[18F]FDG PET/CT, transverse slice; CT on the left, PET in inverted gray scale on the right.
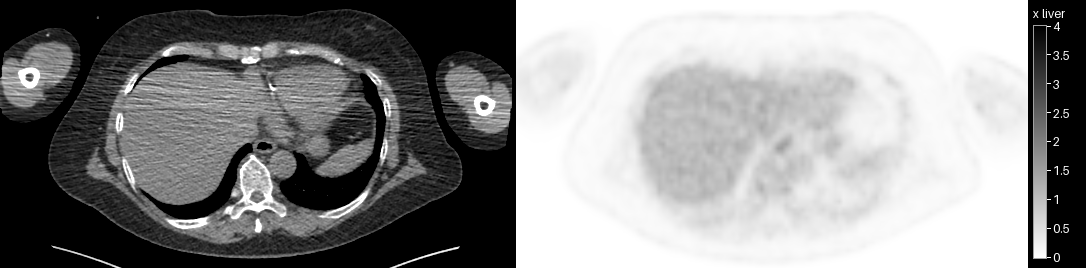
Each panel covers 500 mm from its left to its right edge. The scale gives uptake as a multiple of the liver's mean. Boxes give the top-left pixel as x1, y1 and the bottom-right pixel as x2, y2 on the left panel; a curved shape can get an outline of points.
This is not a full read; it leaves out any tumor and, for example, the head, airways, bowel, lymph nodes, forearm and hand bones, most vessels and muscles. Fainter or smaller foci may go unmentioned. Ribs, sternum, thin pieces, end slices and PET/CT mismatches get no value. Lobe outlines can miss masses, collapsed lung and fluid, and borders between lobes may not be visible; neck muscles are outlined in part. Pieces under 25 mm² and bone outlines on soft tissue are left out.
Lower chest and upper abdomen.
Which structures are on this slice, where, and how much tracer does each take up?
On this slice:
Liver: x1=123 y1=64 x2=258 y2=202; here 1.0 times the whole liver's mean
Left lower lobe: outline 382,113 384,129 380,155 374,172 357,196 340,207 327,210 304,207 285,196 281,185 293,178 298,169 298,156 302,154 311,157 315,169 324,174 340,173 360,162 370,152 375,119; mean uptake 0.4 times the liver's
Right lower lobe: outline 244,145 249,145 251,150 235,165 234,184 228,199 211,213 197,218 179,218 158,207 144,193 159,202 173,205 197,202 215,190 230,160; mean uptake 0.5 times the liver's
Right middle lobe: x1=146 y1=56 x2=188 y2=73
Left upper lobe: x1=364 y1=80 x2=383 y2=118
Spleen: x1=324 y1=142 x2=367 y2=170; mean uptake 0.6 times the liver's
Stomach: x1=313 y1=142 x2=323 y2=152
Myocardium: x1=308 y1=88 x2=340 y2=128
Right ventricle: x1=271 y1=66 x2=342 y2=113; mean uptake 0.9 times the liver's
Aorta: x1=270 y1=153 x2=297 y2=179; mean uptake 0.8 times the liver's
Inferior vena cava: x1=236 y1=122 x2=258 y2=144; mean uptake 1.1 times the liver's
Left deep back muscles: x1=263 y1=212 x2=311 y2=233; mean uptake 0.3 times the liver's
Right deep back muscles: x1=208 y1=214 x2=253 y2=237; mean uptake 0.4 times the liver's
Left humerus: x1=474 y1=95 x2=494 y2=115; mean uptake 0.2 times the liver's
Right humerus: x1=18 y1=67 x2=39 y2=87; mean uptake 0.3 times the liver's
Sternum: x1=241 y1=48 x2=259 y2=63
Vertebrae (parts of two levels): x1=229 y1=155 x2=285 y2=217 and x1=255 y1=220 x2=260 y2=231; mean uptake 0.8 times the liver's
Right ribs: x1=124 y1=74 x2=137 y2=91 and x1=117 y1=114 x2=122 y2=131 and x1=123 y1=158 x2=134 y2=188 and x1=233 y1=190 x2=239 y2=198 and x1=223 y1=205 x2=231 y2=213 and x1=167 y1=217 x2=209 y2=228
Left ribs: x1=334 y1=58 x2=340 y2=64 and x1=368 y1=71 x2=380 y2=84 and x1=383 y1=98 x2=390 y2=116 and x1=380 y1=138 x2=387 y2=159 and outline 366,191 367,194 364,199 347,213 337,217 320,216 348,205